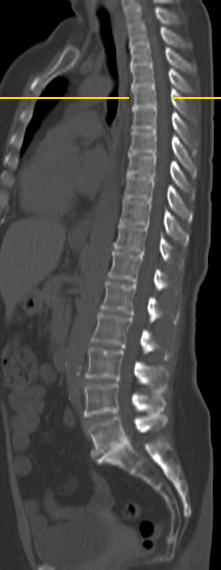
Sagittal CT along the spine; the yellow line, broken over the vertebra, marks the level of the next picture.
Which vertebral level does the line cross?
The line runs through the body of T5.
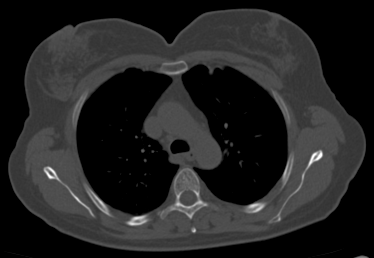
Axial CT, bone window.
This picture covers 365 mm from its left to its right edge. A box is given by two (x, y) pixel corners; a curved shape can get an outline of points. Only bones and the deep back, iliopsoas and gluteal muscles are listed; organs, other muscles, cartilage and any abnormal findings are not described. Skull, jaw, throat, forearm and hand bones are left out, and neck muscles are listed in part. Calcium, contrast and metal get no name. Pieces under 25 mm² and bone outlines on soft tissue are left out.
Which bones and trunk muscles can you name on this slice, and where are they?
T5 at outline (185, 168) (192, 169) (198, 178) (200, 199) (216, 208) (204, 205) (190, 217) (183, 211) (171, 210) (162, 219) (161, 212) (176, 200) (174, 178). Left rib 3 at (273, 92)-(289, 124). The left rib 4 is at (281, 154)-(292, 190). Left rib 5: (244, 203)-(264, 213). The right rib 3 is at (73, 95)-(86, 130). Right rib 4: (84, 185)-(112, 216). Right rib 5 at (127, 215)-(149, 225). Sternum at (161, 60)-(187, 74). The left scapula is at outline (317, 150) (322, 151) (322, 156) (305, 172) (300, 188) (285, 203) (280, 218) (274, 220) (273, 218) (287, 198) (299, 185) (302, 173) (311, 155). Right scapula at (43, 166)-(91, 212). The left paraspinal muscles are at (196, 209)-(226, 228). The right paraspinal muscles are at (156, 212)-(187, 233).